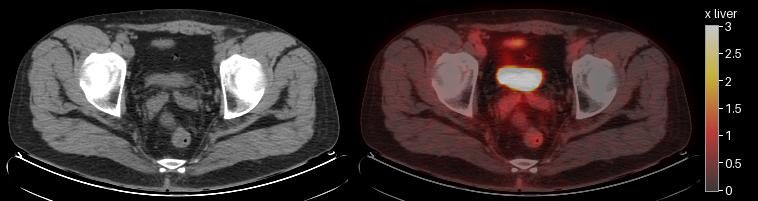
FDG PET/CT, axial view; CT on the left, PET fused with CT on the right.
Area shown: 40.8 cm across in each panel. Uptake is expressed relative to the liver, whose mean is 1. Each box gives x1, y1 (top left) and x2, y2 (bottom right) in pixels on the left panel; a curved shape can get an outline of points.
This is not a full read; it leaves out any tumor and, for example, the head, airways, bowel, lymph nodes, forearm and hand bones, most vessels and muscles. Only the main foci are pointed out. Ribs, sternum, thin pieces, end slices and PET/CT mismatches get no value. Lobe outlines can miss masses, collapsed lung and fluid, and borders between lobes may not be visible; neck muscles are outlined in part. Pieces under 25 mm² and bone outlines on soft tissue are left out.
The slice passes through the pelvis.
[{"structure": "bladder", "location": "x1=150 y1=75 x2=182 y2=84", "uptake": "peak above the display maximum of 3 x liver"}, {"structure": "left external iliac or femoral artery", "location": "x1=224 y1=39 x2=234 y2=48"}, {"structure": "right external iliac or femoral artery", "location": "x1=116 y1=36 x2=123 y2=43"}, {"structure": "left external iliac or femoral vein", "location": "x1=215 y1=45 x2=226 y2=61"}, {"structure": "right external iliac or femoral vein", "location": "x1=123 y1=43 x2=133 y2=58"}, {"structure": "left gluteus maximus", "location": "x1=197 y1=112 x2=312 y2=171", "uptake": "about 0.2 x liver"}, {"structure": "right gluteus maximus", "location": "outline 36,107 51,116 87,124 120,139 148,167 139,170 106,157 53,146 35,126", "uptake": "about 0.2 x liver"}, {"structure": "left gluteus medius", "location": "x1=274 y1=64 x2=312 y2=120", "uptake": "about 0.2 x liver"}, {"structure": "right gluteus medius", "location": "x1=29 y1=56 x2=63 y2=111", "uptake": "about 0.3 x liver"}, {"structure": "left gluteus minimus", "location": "outline 284,59 289,59 292,63 288,76 272,106 261,112 259,107", "uptake": "about 0.2 x liver"}, {"structure": "right gluteus minimus", "location": "x1=58 y1=56 x2=86 y2=104", "uptake": "about 0.4 x liver"}, {"structure": "left iliopsoas muscle", "location": "x1=231 y1=34 x2=283 y2=56", "uptake": "about 0.2 x liver"}, {"structure": "right iliopsoas muscle", "location": "x1=68 y1=26 x2=119 y2=52", "uptake": "about 0.3 x liver"}, {"structure": "left iliac bone and acetabulum", "location": "x1=221 y1=55 x2=263 y2=118", "uptake": "about 0.1 x liver"}, {"structure": "right iliac bone and acetabulum", "location": "x1=81 y1=53 x2=125 y2=115", "uptake": "about 0.2 x liver"}, {"structure": "sacrum", "location": "x1=158 y1=159 x2=184 y2=171"}, {"structure": "left femur", "location": "x1=235 y1=67 x2=261 y2=91"}, {"structure": "right femur", "location": "x1=85 y1=66 x2=106 y2=85"}]